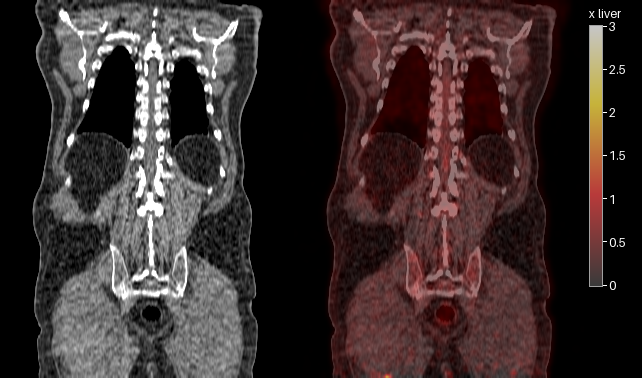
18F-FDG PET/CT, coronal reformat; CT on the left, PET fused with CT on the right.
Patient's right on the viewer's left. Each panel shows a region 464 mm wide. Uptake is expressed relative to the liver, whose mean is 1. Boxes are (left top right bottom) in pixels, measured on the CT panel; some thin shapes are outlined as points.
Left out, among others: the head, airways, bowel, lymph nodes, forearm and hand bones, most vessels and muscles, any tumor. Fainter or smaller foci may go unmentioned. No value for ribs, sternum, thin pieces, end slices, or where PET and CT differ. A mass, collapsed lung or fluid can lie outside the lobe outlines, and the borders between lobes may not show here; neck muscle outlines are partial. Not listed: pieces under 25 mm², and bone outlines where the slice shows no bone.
The plane lies in the back part of the trunk.
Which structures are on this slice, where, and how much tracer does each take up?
Left lower lobe, (170 62 208 143), mean uptake 0.4 times the liver's. Right lower lobe, (79 47 134 146), mean uptake 0.3 times the liver's. Left deep back muscles, (155 184 197 271) and (157 16 174 49), mean uptake 0.3 times the liver's. Right deep back muscles, (111 200 147 271) and (130 12 150 43), mean uptake 0.3 times the liver's. Left gluteus maximus, (167 259 238 377), mean uptake 0.3 times the liver's. Right gluteus maximus (55 272 134 377): mean uptake 0.3 times the liver's. The right gluteus medius is at (94 250 110 277). The left ilium is at (172 247 186 296), mean uptake 0.5 times the liver's. The right ilium is at (110 244 126 293), mean uptake 0.5 times the liver's. Sacrum (122 269 179 299): mean uptake 0.4 times the liver's. Left scapula at outline 233,22 236,22 236,27 232,36 228,36 227,40 223,40 216,47 214,77 212,77 215,61 213,58 213,44 204,43 203,40 197,43 193,31 199,37 210,37 211,41 214,37 216,41 217,37 222,37 226,33. Right scapula at outline 61,9 66,12 70,24 77,31 98,31 99,28 103,27 105,22 106,27 103,33 84,33 82,43 79,34 75,33 69,24 64,24 62,21 60,15 and (79 47 85 77). Vertebrae (parts of 16 levels): (154 9 156 15) and (152 22 154 27) and (152 31 155 40) and (133 34 139 43) and (168 37 173 43) and (146 41 160 52) and (139 53 151 58) and (155 53 170 61) and (144 62 147 74) and (159 62 162 74) and (142 81 148 93) and (156 81 161 93) and (141 97 148 111) and (154 97 160 111) and (141 112 148 127) and (154 112 161 124) and (138 128 145 140) and (156 128 162 140) and (137 147 143 158) and (158 147 163 158) and outline 157,162 158,166 162,166 163,172 169,172 170,177 159,177 156,190 155,175 157,174 and (136 166 144 183) and (135 181 141 196) and (159 181 164 196) and (141 194 159 215) and (158 206 162 215) and (137 209 141 215) and (148 216 152 230) and (149 231 152 249) and (149 250 153 265). The right ribs are at (106 31 132 40) and (98 44 111 55) and (127 47 137 52) and (92 62 99 71) and (136 62 142 68) and (138 75 142 86) and (88 78 93 90) and (137 91 140 102) and (83 100 88 111) and (136 109 139 118) and (134 131 136 136) and (67 134 72 146) and (131 153 134 158) and (66 178 69 183). Left ribs: (172 47 200 58) and (166 62 173 71) and (198 66 208 77) and (163 78 168 90) and (204 84 211 93) and (163 94 167 102) and (207 103 213 115) and (163 109 167 118) and (215 128 220 140) and (164 131 168 136) and (166 153 171 161) and (220 166 224 177) and (208 187 211 193).